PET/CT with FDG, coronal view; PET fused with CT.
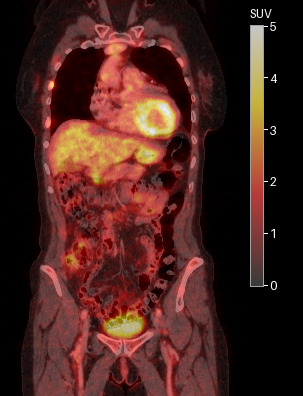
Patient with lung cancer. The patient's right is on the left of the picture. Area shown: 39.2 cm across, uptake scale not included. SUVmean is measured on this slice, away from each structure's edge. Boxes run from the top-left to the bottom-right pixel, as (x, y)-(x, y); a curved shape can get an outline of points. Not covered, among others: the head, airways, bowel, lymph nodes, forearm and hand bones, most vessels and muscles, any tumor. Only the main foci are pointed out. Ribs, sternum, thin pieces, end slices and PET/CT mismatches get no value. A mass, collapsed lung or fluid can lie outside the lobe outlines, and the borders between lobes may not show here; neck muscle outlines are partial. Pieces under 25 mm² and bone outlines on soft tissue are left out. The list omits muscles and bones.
The plane lies in the front part of the trunk.
Urinary bladder, (107, 322)-(140, 338), peak SUV 4.7 in this picture. The gallbladder is at (59, 158)-(83, 171), SUVmean about 2.3. Liver (48, 119)-(147, 176): SUVmean about 2.7. Right middle lobe, (51, 83)-(92, 130), SUVmean about 0.4. The left upper lobe is at outline (156, 46) (167, 49) (179, 64) (181, 76) (190, 96) (189, 130) (183, 123) (185, 116) (181, 112) (176, 99) (169, 93) (170, 89) (135, 65) (131, 59) (131, 51) (135, 47) (146, 49) (147, 47), SUVmean about 0.4. Right upper lobe, (54, 47)-(102, 85), SUVmean about 0.4. The pancreas is at (103, 164)-(144, 181), SUVmean about 2.1. Stomach (136, 141)-(165, 164) and (89, 167)-(108, 176): SUVmean about 3.0. Myocardium, (135, 85)-(180, 134), SUVmean about 3.0. Right atrium, (89, 84)-(112, 119), SUVmean about 1.5. Left ventricle, (150, 96)-(176, 129), SUVmean about 3.6. Right ventricle, (108, 79)-(153, 136), SUVmean about 2.3. The aorta is at (100, 53)-(119, 87), SUVmean about 2.1. Left external iliac or femoral artery at (155, 308)-(161, 316). Right external iliac or femoral artery: (81, 309)-(86, 318). Left external iliac or femoral vein at (152, 315)-(158, 327). Right external iliac or femoral vein at (82, 317)-(89, 342). Portal and splenic vein at (89, 151)-(95, 155) and (121, 171)-(127, 174). Pulmonary artery (122, 66)-(141, 80): SUVmean about 2.0.
Increased uptake in or close to the urinary bladder lies at (108, 326)-(111, 330) and (113, 319)-(138, 332); brightest of these: peak SUV 4.7 in this picture.